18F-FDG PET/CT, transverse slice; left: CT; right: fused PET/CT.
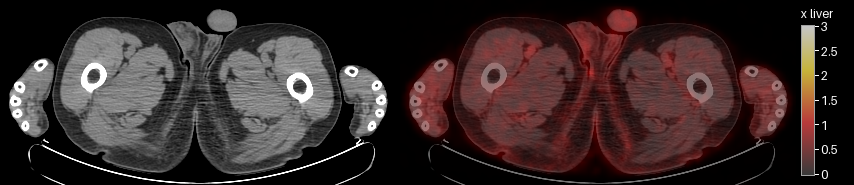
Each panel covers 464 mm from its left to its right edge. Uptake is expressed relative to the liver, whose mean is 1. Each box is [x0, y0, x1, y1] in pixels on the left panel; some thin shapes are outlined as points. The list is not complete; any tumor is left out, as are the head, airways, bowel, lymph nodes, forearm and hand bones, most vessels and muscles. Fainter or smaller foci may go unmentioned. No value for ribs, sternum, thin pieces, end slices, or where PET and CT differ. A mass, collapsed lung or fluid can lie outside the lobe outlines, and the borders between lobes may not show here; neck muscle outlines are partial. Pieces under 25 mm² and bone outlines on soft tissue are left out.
Upper thighs.
[{"structure": "left gluteus maximus", "location": "[244, 113, 302, 157]", "uptake": "about 0.3 x liver"}, {"structure": "right gluteus maximus", "location": "[86, 110, 142, 145]", "uptake": "about 0.3 x liver"}, {"structure": "left femur", "location": "[286, 72, 313, 102]", "uptake": "about 0.2 x liver"}, {"structure": "right femur", "location": "[81, 62, 106, 92]", "uptake": "about 0.2 x liver"}]